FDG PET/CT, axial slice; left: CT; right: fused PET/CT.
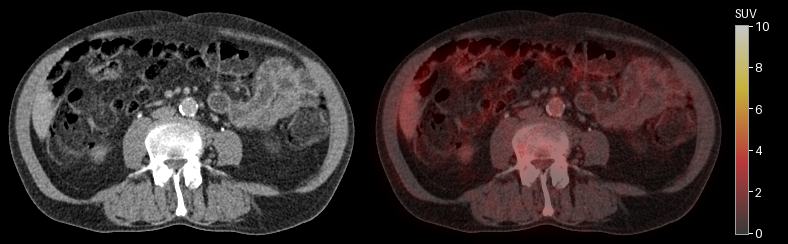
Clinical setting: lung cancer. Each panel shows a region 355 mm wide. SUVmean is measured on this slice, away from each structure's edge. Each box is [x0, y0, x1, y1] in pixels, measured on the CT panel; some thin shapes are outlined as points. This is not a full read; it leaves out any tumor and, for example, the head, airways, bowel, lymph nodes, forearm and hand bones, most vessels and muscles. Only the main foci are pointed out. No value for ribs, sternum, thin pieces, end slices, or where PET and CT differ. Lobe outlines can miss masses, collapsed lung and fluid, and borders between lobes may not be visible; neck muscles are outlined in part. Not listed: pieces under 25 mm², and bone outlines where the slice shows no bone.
Abdominal level.
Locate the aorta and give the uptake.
At [178, 97, 197, 114]; SUVmean 1.7.
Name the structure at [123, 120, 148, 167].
Right psoas, SUVmean 1.0.
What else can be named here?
Left psoas: [211, 131, 241, 163]; SUVmean 0.8
Vertebrae (parts of two levels): [131, 124, 201, 187] and [206, 166, 224, 174] and [162, 171, 170, 180] and [185, 171, 193, 185] and [174, 174, 185, 214]; SUVmean 1.8
Liver: [32, 86, 54, 137]; SUVmean 1.9
Right deep back muscles: [108, 181, 174, 222]; SUVmean 0.8
Right kidney: [94, 148, 105, 159]
Left deep back muscles: [186, 181, 247, 220]; SUVmean 0.7
Inferior vena cava: [152, 106, 174, 119]